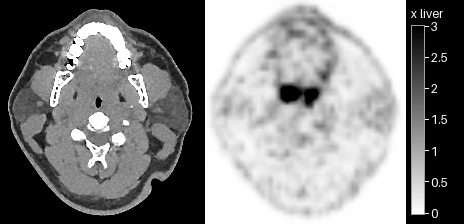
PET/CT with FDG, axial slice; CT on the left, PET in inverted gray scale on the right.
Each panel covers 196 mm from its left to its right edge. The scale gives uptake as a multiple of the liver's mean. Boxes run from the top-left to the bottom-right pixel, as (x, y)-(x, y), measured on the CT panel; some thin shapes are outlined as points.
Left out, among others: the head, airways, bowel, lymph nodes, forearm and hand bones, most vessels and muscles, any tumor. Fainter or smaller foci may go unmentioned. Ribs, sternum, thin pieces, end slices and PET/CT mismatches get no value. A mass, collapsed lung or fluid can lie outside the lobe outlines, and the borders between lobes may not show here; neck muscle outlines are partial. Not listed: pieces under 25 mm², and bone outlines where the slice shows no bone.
Level of the upper cervical spine.
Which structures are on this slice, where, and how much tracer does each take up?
Cervical vertebrae (parts of two levels): (90, 113)-(106, 124) and outline (85, 122) (93, 128) (104, 128) (112, 123) (111, 132) (123, 136) (123, 145) (113, 147) (104, 157) (107, 169) (98, 162) (89, 167) (92, 153) (72, 141) (75, 131) (85, 132)
A focus of increased uptake lies at the level of the upper neck, near the midline, in front of the spine, at (71, 80)-(117, 108); peak above 3 times the liver's mean, the top of the scale. Focal uptake at the level of the upper neck, over 4 cm in front of the spine, at (113, 61)-(127, 83): peak uptake 2.4 times the liver's mean. Focal uptake at the level of the upper neck, over 4 cm in front of the spine, at (75, 19)-(99, 37): peak uptake 1.9 times the liver's mean. There is a focus of increased uptake at the level of the upper neck, over 4 cm in front of the spine (peak uptake 1.8 times the liver's mean), at (98, 18)-(124, 25). Focal uptake at the level of the upper neck, over 4 cm in front of the spine, at (114, 28)-(120, 36): peak uptake 1.8 times the liver's mean. There is a focus of increased uptake at the level of the upper neck, over 4 cm in front of the spine (peak uptake 1.7 times the liver's mean), at (118, 39)-(126, 48).